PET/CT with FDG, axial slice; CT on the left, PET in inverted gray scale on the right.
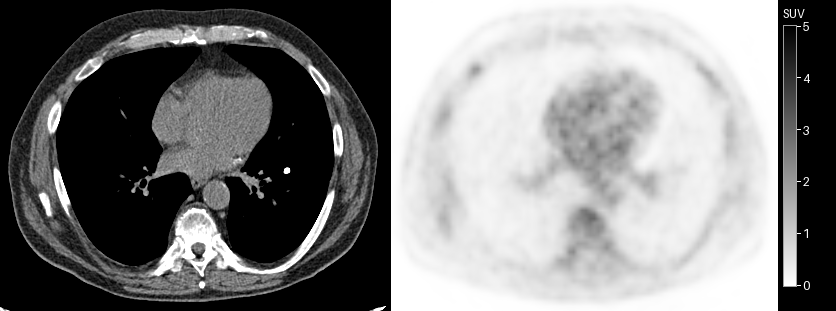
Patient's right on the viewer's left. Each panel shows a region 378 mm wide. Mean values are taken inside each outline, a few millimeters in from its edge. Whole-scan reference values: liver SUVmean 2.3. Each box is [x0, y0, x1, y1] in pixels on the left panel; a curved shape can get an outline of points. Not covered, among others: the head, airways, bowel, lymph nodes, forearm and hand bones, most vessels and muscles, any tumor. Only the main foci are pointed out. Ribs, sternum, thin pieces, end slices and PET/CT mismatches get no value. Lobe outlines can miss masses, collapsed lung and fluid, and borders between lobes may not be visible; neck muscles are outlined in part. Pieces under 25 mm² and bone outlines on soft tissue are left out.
The slice passes through the chest.
[{"structure": "left lower lobe", "location": "[226, 163, 329, 261]", "uptake": "SUVmean 0.4, well below the liver"}, {"structure": "right lower lobe", "location": "[59, 154, 191, 264]", "uptake": "SUVmean 0.4, well below the liver"}, {"structure": "right middle lobe", "location": "[58, 48, 198, 162]", "uptake": "SUVmean 0.3, well below the liver"}, {"structure": "left upper lobe", "location": "[227, 45, 332, 175]", "uptake": "SUVmean 0.3, well below the liver"}, {"structure": "myocardium", "location": "outline 250,75 262,76 269,81 277,105 268,137 252,153 240,156 236,152 257,134 265,121 267,97 264,90 256,83 247,84 237,94 225,117 209,119 209,114 235,83", "uptake": "SUVmean 0.9, well below the liver"}, {"structure": "left atrium", "location": "[165, 140, 235, 178]", "uptake": "SUVmean 2.0, similar to the liver"}, {"structure": "right atrium", "location": "[149, 94, 187, 145]", "uptake": "SUVmean 1.8, below the liver"}, {"structure": "left ventricle", "location": "[204, 84, 266, 150]", "uptake": "SUVmean 1.6, below the liver"}, {"structure": "right ventricle", "location": "[181, 69, 242, 118]", "uptake": "SUVmean 1.7, below the liver"}, {"structure": "aorta", "location": "[203, 180, 229, 208]", "uptake": "SUVmean 1.6, below the liver"}, {"structure": "left deep back muscles", "location": "[206, 265, 246, 287]", "uptake": "SUVmean 0.9"}, {"structure": "right deep back muscles", "location": "[153, 266, 197, 289]", "uptake": "SUVmean 0.8"}, {"structure": "right scapula", "location": "[40, 193, 50, 214]"}, {"structure": "sternum", "location": "[179, 27, 207, 43]"}, {"structure": "vertebrae (parts of two levels)", "location": "[176, 208, 215, 258] and [189, 257, 212, 275] and [218, 259, 225, 267] and [172, 262, 180, 270]", "uptake": "SUVmean 2.5"}, {"structure": "right ribs", "location": "[76, 63, 96, 79] and [49, 103, 60, 133] and [55, 168, 69, 216] and outline 176,239 182,245 180,253 162,273 152,275 150,272 159,264"}, {"structure": "left ribs", "location": "[310, 66, 329, 95] and [333, 125, 342, 156] and outline 332,193 322,229 306,252 286,269 271,273 236,270 214,245 219,236 231,253 249,268 259,271 277,268 298,252 327,196"}]